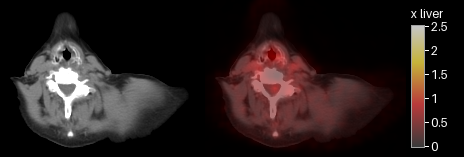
PET/CT with FDG, axial slice; CT on the left, PET fused with CT on the right.
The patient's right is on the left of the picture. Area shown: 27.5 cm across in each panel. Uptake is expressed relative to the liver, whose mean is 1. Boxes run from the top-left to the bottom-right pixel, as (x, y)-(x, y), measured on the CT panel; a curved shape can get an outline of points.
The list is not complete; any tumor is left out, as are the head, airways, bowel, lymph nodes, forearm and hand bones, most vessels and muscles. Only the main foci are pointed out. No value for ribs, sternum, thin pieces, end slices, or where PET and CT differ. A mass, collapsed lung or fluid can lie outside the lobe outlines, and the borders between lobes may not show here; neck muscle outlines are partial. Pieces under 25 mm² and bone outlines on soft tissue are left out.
Middle of the neck.
| Structure | Location | Uptake |
|---|---|---|
| left deep back muscles (part) | (73, 103)-(91, 124) | mean uptake 0.4 times the liver's |
| right deep back muscles (part) | (45, 97)-(61, 120) | mean uptake 0.3 times the liver's |
| vertebrae (parts of four levels) | (47, 68)-(74, 79) and outline (75, 74) (79, 82) (87, 80) (83, 85) (77, 87) (73, 82) (56, 83) (64, 99) (57, 92) (49, 89) (48, 81) (56, 83) (56, 78) (66, 80) and outline (81, 86) (93, 88) (94, 91) (86, 94) (82, 92) (75, 94) (71, 101) (70, 113) (67, 118) (65, 113) (65, 97) (69, 97) and (68, 131)-(72, 136) | - |